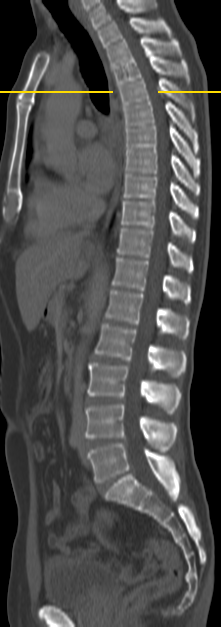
The yellow line on this side view shows where the following axial slice lies.
The line crosses the T5 vertebral body.
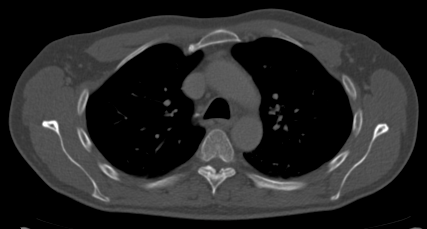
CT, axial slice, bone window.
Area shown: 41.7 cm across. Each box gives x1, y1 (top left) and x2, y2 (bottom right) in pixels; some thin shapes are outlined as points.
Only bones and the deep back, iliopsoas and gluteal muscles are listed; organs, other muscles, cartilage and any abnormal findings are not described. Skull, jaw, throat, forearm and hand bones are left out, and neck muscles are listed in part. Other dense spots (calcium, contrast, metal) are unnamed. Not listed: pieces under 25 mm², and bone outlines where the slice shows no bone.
| Structure | Location |
|---|---|
| T5 vertebra | x1=201 y1=129 x2=233 y2=162 and x1=198 y1=167 x2=234 y2=192 |
| left 2nd rib | x1=274 y1=30 x2=302 y2=46 |
| left 3rd rib | x1=343 y1=75 x2=356 y2=98 |
| left 4th rib | x1=352 y1=110 x2=362 y2=135 |
| left 5th rib | x1=327 y1=152 x2=348 y2=172 |
| left 6th rib | x1=246 y1=173 x2=303 y2=190 |
| right 2nd rib | x1=115 y1=43 x2=151 y2=69 |
| right 3rd rib | x1=78 y1=90 x2=88 y2=114 |
| right 4th rib | x1=78 y1=129 x2=91 y2=151 |
| right 5th rib | x1=100 y1=164 x2=119 y2=180 |
| right 6th rib | x1=147 y1=174 x2=182 y2=188 |
| sternum | x1=192 y1=28 x2=239 y2=50 |
| left scapula | outline 379,123 385,123 388,129 373,141 365,158 346,177 339,196 333,199 332,197 339,190 347,172 367,151 374,128 |
| right scapula | outline 44,120 55,120 58,123 65,150 86,171 108,200 92,194 93,185 90,179 66,155 57,134 42,125 |
| left deep back muscles | x1=218 y1=178 x2=259 y2=202 |
| right deep back muscles | x1=174 y1=176 x2=208 y2=200 |